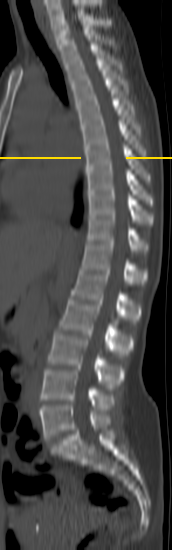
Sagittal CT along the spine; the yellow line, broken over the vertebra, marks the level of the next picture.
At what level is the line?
The slice is at T8.
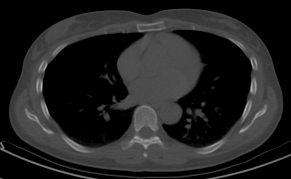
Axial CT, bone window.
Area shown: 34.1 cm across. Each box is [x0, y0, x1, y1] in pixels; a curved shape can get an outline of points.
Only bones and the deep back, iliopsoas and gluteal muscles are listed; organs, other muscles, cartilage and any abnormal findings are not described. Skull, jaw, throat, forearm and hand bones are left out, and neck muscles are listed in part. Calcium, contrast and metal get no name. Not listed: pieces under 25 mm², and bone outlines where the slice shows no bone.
On this slice:
- T8 vertebra: [134, 105, 157, 131] and [121, 136, 163, 148]
- Left 4th rib: [231, 39, 244, 50]
- Left 5th rib: [251, 58, 257, 70]
- Left 6th rib: [250, 80, 255, 95]
- Left 7th rib: [241, 101, 251, 122]
- Left 8th rib: [197, 139, 225, 153]
- Right 4th rib: [52, 45, 65, 56]
- Right 5th rib: [38, 61, 46, 73]
- Right 6th rib: [37, 79, 41, 94]
- Right 7th rib: [41, 102, 49, 120]
- Right 8th rib: [62, 136, 90, 152]
- Sternum: [136, 21, 163, 31]
- Left scapula: [239, 105, 266, 132]
- Right scapula: [25, 109, 52, 134]
- Left deep back muscles: [149, 147, 182, 161]
- Right deep back muscles: [111, 145, 141, 161]